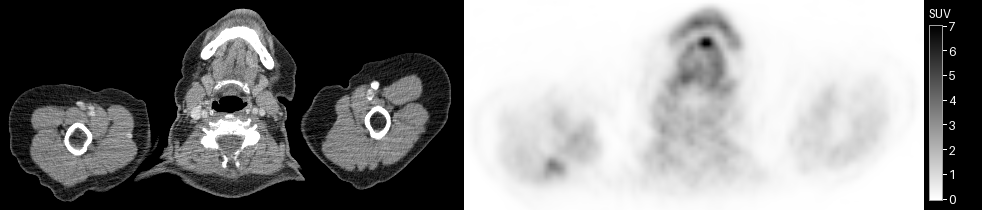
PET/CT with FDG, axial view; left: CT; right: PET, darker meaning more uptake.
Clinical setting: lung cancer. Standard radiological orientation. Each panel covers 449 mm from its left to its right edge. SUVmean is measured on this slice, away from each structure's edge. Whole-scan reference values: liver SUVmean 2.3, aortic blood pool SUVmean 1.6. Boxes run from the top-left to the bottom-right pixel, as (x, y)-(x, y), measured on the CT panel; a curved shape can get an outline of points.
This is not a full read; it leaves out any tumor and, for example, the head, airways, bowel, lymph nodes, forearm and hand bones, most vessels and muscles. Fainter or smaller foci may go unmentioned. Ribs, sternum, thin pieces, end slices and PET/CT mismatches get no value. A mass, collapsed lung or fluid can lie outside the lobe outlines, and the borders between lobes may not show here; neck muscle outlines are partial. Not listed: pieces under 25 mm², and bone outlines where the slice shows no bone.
Level of the middle cervical spine.
Anatomy and uptake:
Left deep back muscles (part): (242, 158)-(251, 168)
Right deep back muscles (part): (199, 156)-(215, 168)
Left humerus: (365, 105)-(389, 138); SUVmean 0.6
Right humerus: (65, 123)-(91, 155); SUVmean 0.9
Cervical vertebra: (203, 119)-(259, 145) and (202, 138)-(216, 146)
Focal uptake at the level of the middle of the neck, over 4 cm in front of the spine, near the midline, at (211, 36)-(258, 88): peak above SUV 7, the top of the scale. Focal uptake at the level of the middle of the neck, over 4 cm in front of the spine, at (218, 17)-(265, 35): peak SUV 4.4 in this picture.